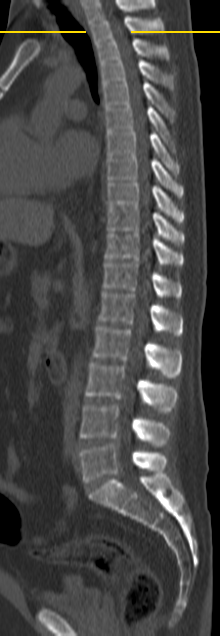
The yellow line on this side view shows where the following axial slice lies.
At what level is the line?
The slice is at T2.
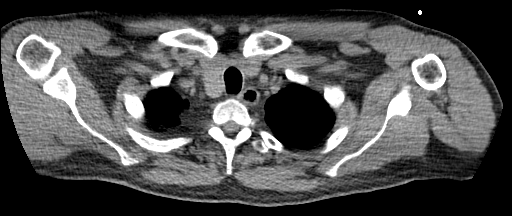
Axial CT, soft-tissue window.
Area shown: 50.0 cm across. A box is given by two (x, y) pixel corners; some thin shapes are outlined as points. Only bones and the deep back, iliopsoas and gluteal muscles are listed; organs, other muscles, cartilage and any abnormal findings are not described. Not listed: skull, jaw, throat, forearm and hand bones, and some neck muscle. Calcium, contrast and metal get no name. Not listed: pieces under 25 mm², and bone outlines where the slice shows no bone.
T2 vertebra: (214, 100)-(250, 123) and outline (211, 129) (222, 132) (224, 137) (231, 140) (237, 135) (250, 134) (247, 139) (234, 147) (230, 173) (228, 173) (228, 157) (223, 144) (209, 134). Part of T3: (254, 140)-(267, 151) and (238, 129)-(250, 134). The left 1st rib is at (286, 70)-(308, 83). Left 2nd rib: (324, 89)-(344, 106). The left 3rd rib is at (323, 127)-(347, 153) and (260, 131)-(282, 150). Right 1st rib: (151, 74)-(171, 86). The right 2nd rib is at (126, 95)-(143, 117). Right 3rd rib: (129, 131)-(186, 151). The left clavicle is at (244, 31)-(291, 55). Right clavicle: (159, 29)-(215, 56). Left humerus: (412, 53)-(445, 89). Right humerus: (16, 35)-(59, 81). Left scapula at outline (402, 86) (406, 86) (410, 93) (407, 112) (390, 118) (375, 141) (343, 161) (332, 175) (330, 170) (337, 163) (359, 151) (380, 131) (389, 102). The right scapula is at outline (59, 68) (66, 69) (76, 86) (75, 105) (83, 121) (124, 150) (134, 160) (132, 162) (123, 163) (117, 151) (84, 127) (64, 101) (44, 90) (44, 82). Left deep back muscles: (237, 146)-(268, 174). The right deep back muscles are at (188, 138)-(223, 173).